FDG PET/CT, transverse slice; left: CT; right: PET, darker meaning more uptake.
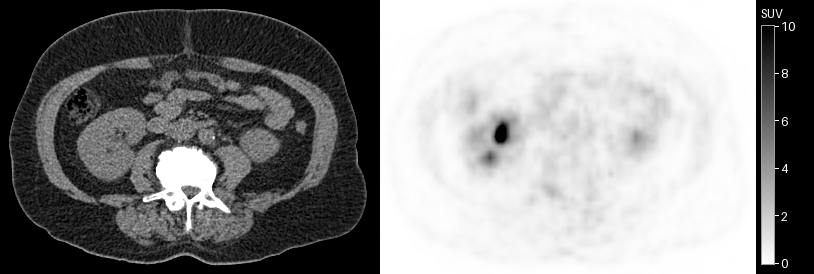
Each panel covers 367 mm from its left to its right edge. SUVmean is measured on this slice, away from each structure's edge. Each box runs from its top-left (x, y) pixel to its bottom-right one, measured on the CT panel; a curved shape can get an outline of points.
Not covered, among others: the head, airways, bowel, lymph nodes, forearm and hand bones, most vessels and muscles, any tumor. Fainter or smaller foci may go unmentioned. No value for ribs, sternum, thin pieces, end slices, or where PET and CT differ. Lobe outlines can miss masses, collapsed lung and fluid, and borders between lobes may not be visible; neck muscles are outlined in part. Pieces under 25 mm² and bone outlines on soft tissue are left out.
Abdomen.
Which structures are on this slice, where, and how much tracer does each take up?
Anatomy and uptake:
- Left kidney: (241, 129) to (278, 160); SUVmean 2.5
- Right kidney: (77, 108) to (144, 179); SUVmean 2.5
- Aorta: (199, 129) to (213, 144)
- Inferior vena cava: (171, 129) to (189, 139)
- Left deep back muscles: (194, 209) to (249, 242); SUVmean 0.8
- Right deep back muscles: (119, 205) to (183, 239); SUVmean 0.6
- Left psoas: (219, 146) to (249, 193); SUVmean 0.9
- Right psoas: (131, 145) to (155, 190); SUVmean 0.8
- Vertebrae (parts of two levels): outline (177, 148) (200, 151) (212, 163) (215, 176) (210, 190) (229, 211) (194, 201) (190, 205) (190, 227) (187, 228) (187, 202) (183, 197) (173, 199) (170, 202) (172, 208) (163, 197) (144, 201) (147, 195) (167, 188) (157, 176) (156, 168) (161, 162) (159, 155) and (174, 200) to (183, 208); SUVmean 1.2
On PET there is increased uptake at (102, 150) to (116, 164) and (112, 118) to (131, 145), in or next to the right kidney (brightest of these: peak above SUV 10, the top of the scale).